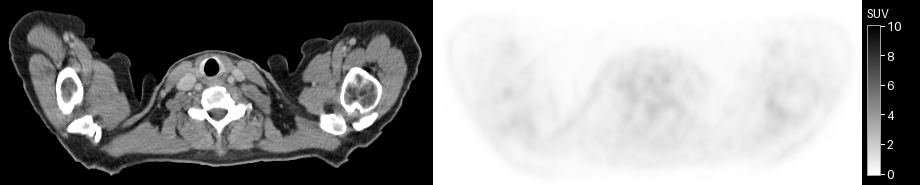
FDG PET/CT, axial view; left: CT; right: PET, darker meaning more uptake.
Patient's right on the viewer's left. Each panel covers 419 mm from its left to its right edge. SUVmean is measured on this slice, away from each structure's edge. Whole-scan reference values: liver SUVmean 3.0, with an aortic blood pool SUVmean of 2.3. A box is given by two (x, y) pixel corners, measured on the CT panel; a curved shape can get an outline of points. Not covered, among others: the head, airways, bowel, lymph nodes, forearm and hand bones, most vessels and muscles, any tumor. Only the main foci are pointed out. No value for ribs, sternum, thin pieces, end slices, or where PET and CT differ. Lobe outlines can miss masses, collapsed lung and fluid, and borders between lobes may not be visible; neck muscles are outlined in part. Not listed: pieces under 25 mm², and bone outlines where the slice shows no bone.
The slice passes through the lower neck.
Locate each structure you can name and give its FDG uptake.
The left deep back muscles (part) are at (227, 121)-(255, 147), SUVmean 1.1. Right deep back muscles (part) (181, 123)-(212, 147): SUVmean 1.2. Left clavicle, (319, 115)-(344, 133), SUVmean 1.1. Right clavicle at (95, 126)-(101, 140). The left humerus is at (340, 67)-(381, 114), SUVmean 0.9. Right humerus (56, 67)-(82, 115): SUVmean 1.0. Left scapula at (352, 112)-(376, 130). The right scapula is at (67, 115)-(95, 135), SUVmean 1.4. The cervical vertebrae (parts of two levels) are at (202, 88)-(224, 97) and outline (227, 95) (232, 98) (233, 106) (249, 103) (250, 110) (228, 120) (220, 130) (206, 117) (193, 117) (188, 113) (190, 109) (204, 111) (218, 123) (227, 116) (228, 109) (205, 108) (202, 98) (208, 105) (216, 105).